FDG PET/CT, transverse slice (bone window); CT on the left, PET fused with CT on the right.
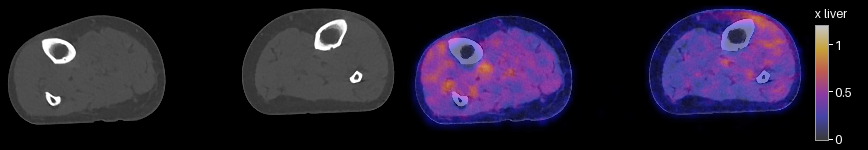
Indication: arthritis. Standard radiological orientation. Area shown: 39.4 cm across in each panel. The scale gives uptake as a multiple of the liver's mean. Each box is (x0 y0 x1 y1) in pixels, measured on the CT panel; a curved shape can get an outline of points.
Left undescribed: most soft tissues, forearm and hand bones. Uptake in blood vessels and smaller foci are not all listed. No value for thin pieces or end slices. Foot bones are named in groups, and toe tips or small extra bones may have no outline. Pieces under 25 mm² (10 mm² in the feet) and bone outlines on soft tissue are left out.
The slice passes through the lower legs.
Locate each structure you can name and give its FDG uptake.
Anatomy and uptake:
- Left fibula: (350 70 363 82)
- Right fibula: (44 91 60 105)
- Left tibia: (314 17 347 50); mean uptake 0.1 times the liver's
- Right tibia: (41 37 75 64); mean uptake 0.1 times the liver's